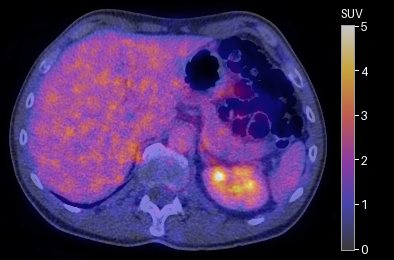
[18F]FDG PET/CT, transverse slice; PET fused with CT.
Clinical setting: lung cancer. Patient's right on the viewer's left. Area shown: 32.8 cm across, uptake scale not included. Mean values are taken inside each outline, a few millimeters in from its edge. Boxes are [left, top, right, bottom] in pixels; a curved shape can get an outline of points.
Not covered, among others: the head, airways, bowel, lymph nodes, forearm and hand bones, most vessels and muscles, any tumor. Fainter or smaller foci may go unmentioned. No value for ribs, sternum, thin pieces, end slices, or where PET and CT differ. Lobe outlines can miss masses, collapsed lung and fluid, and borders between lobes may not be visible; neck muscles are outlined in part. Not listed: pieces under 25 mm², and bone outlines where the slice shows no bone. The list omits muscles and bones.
Abdomen.
[{"structure": "left adrenal gland", "location": "[199, 144, 209, 162]"}, {"structure": "left kidney", "location": "[202, 166, 268, 210]", "uptake": "SUVmean 3.0"}, {"structure": "liver", "location": "[28, 29, 211, 202]", "uptake": "SUVmean 2.2"}, {"structure": "pancreas", "location": "[201, 103, 266, 160]", "uptake": "SUVmean 1.9"}, {"structure": "spleen", "location": "[270, 141, 304, 202]", "uptake": "SUVmean 1.7"}, {"structure": "stomach", "location": "[181, 48, 227, 102]", "uptake": "SUVmean 0.7"}, {"structure": "aorta", "location": "[168, 128, 192, 150]", "uptake": "SUVmean 2.0"}, {"structure": "inferior vena cava", "location": "[132, 124, 157, 140]", "uptake": "SUVmean 2.2"}, {"structure": "portal and splenic vein", "location": "[202, 129, 220, 154] and [122, 98, 137, 111] and [122, 68, 129, 77]"}]
On PET there is increased uptake at [214, 170, 223, 181], [235, 187, 241, 191] and [246, 181, 251, 187], in or next to the left kidney (highest among them: peak above SUV 5, the top of the scale).